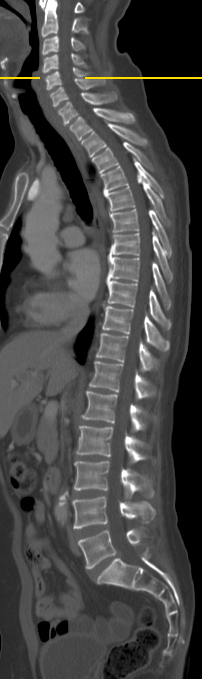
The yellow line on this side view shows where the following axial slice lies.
Level: C5.
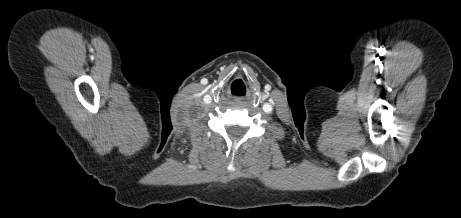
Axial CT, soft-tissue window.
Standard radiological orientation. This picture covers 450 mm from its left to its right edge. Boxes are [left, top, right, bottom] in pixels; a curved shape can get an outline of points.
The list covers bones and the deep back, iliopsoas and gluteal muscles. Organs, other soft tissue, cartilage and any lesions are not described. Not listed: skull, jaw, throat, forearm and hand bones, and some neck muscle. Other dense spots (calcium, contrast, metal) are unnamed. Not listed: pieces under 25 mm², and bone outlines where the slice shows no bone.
C5 vertebra: outline 216,108 219,112 246,111 249,117 259,114 260,119 266,121 260,124 263,133 259,136 247,137 236,147 250,126 224,123 223,128 231,141 231,150 227,155 226,152 229,150 227,141 222,134 213,130 209,125 210,114 219,120 223,117 219,115. Left clavicle at [337, 158, 362, 179]. The left humerus is at [368, 99, 394, 145]. Right humerus: [75, 75, 99, 113]. Left scapula at [361, 151, 385, 172]. Left deep back muscles (part) at [244, 157, 254, 166].